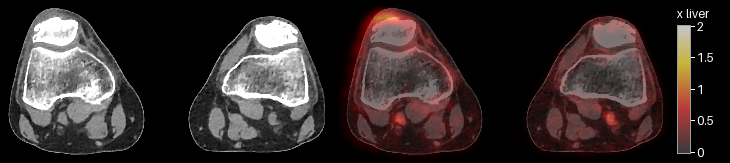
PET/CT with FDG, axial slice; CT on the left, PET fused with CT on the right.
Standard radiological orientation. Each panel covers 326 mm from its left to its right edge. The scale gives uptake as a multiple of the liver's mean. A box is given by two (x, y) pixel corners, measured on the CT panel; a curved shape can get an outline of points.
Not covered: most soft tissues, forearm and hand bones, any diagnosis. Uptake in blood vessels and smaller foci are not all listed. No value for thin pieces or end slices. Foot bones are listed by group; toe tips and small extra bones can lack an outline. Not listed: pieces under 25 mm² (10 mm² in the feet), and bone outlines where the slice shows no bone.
Knee region.
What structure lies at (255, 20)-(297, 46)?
Left patella, mean uptake 0.1 times the liver's.
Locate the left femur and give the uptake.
At (221, 47)-(311, 106); mean uptake 0.1 times the liver's.
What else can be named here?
Right patella: (32, 17)-(77, 45); mean uptake 0.2 times the liver's
Right femur: (22, 46)-(114, 111); mean uptake 0.1 times the liver's
A focus of increased uptake lies in the right knee region, next to the right patella, at (34, 13)-(60, 22); peak uptake 1.1 times the liver's mean. Blood vessels and other physiologic uptake can look like this, as can disease.